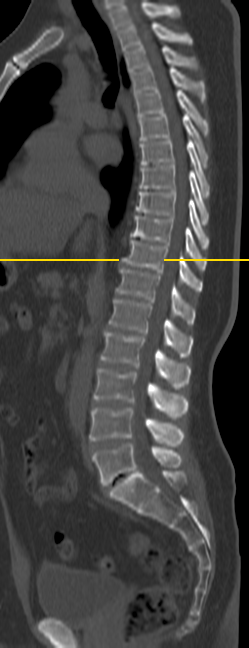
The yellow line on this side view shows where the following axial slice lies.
The line runs through the body of T11.
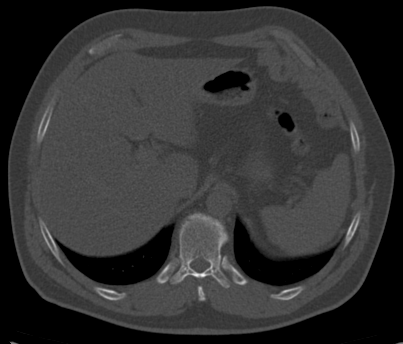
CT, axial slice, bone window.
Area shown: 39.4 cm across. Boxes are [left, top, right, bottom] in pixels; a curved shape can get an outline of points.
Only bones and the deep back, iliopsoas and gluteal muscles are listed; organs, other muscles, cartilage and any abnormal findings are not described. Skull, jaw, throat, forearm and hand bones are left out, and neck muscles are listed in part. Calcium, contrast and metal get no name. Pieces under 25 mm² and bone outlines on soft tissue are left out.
The part of T10 is at [198, 285, 203, 299]. T11 vertebra at [170, 214, 228, 287]. Left 8th rib: [350, 123, 359, 152]. Left 9th rib: [343, 213, 359, 248]. The left 10th rib is at [270, 286, 302, 299]. Left 11th rib at [222, 257, 247, 284]. Right 8th rib: [36, 106, 52, 145]. Right 9th rib: [39, 220, 63, 265]. Right 10th rib at [95, 288, 125, 299]. Right 11th rib: [156, 263, 175, 283]. Left deep back muscles: [206, 282, 266, 313]. The right deep back muscles are at [132, 280, 195, 312].